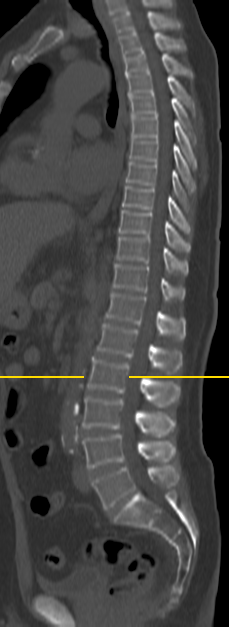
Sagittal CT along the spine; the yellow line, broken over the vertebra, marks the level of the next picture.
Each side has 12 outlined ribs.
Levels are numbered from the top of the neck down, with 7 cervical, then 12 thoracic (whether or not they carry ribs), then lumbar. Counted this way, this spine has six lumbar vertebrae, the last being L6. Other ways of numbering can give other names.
The slice is at L3.
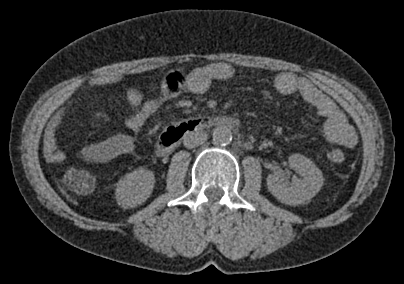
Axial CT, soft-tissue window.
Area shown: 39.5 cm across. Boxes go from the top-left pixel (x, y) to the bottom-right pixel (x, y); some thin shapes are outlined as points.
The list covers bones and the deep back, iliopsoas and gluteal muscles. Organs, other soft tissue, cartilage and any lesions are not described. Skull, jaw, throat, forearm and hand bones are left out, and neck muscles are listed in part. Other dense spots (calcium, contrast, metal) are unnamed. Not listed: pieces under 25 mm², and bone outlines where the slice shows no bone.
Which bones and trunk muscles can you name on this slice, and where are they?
| Structure | Location |
|---|---|
| L3 vertebra | (167, 148) to (254, 210) |
| left deep back muscles | (218, 211) to (288, 256) |
| right deep back muscles | (138, 208) to (206, 253) |
| left psoas | (243, 157) to (259, 198) |
| right psoas | (167, 153) to (188, 190) |